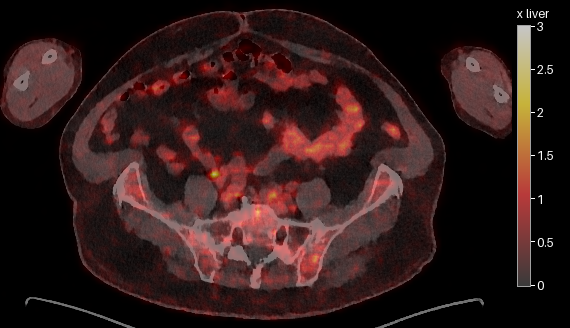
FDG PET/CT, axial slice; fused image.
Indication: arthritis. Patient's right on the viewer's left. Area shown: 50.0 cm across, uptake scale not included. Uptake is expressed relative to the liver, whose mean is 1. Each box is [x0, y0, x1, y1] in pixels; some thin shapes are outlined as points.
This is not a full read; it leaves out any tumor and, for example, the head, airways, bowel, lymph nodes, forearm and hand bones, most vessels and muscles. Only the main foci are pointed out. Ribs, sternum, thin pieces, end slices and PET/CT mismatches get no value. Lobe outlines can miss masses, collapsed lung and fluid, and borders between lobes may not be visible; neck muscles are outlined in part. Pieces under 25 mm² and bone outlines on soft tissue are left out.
The slice passes through the pelvis.
Left iliac artery at [286, 183, 296, 191]. Right iliac artery: [229, 175, 245, 188]. Left iliac vein, [260, 187, 288, 212], about 1.1 x liver. The right iliac vein is at [221, 187, 236, 205]. Left paraspinal muscles [263, 263, 291, 288]: about 0.4 x liver. Right paraspinal muscles [218, 263, 248, 286]: about 0.3 x liver. Left gluteus maximus [324, 255, 367, 283]: about 0.2 x liver. The right gluteus maximus is at [163, 260, 193, 279], about 0.3 x liver. Left gluteus medius [329, 198, 396, 259]: about 0.2 x liver. Right gluteus medius, outline 126,206 170,230 188,247 190,256 187,259 172,256 127,228 120,217 120,209, about 0.2 x liver. Left iliopsoas muscle [295, 172, 373, 222]: about 0.2 x liver. The right iliopsoas muscle is at [146, 176, 216, 222], about 0.2 x liver. Left iliac bone, outline 381,162 400,174 403,191 391,194 386,201 336,234 324,252 317,279 311,285 298,287 296,266 302,251 318,233 318,220 325,226 334,226 360,211 370,197 376,169, about 0.7 x liver. Right iliac bone outline 133,160 139,162 146,199 178,223 191,226 195,221 198,231 214,249 218,270 212,282 199,279 192,252 177,231 129,202 116,201 113,194 116,178: about 0.6 x liver. Sacrum, [196, 206, 317, 287], about 0.6 x liver.